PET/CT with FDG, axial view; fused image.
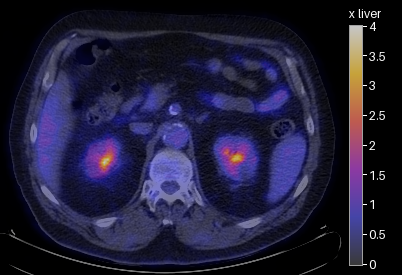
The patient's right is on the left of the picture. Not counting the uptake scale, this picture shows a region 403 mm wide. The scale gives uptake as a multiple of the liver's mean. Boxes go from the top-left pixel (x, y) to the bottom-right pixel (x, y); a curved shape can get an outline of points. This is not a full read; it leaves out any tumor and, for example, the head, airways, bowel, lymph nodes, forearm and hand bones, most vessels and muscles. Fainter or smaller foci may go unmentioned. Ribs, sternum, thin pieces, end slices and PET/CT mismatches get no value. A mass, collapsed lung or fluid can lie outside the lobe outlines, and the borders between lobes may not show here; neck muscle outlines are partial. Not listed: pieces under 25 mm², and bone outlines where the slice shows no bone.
Abdomen.
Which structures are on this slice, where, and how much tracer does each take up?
Left adrenal gland at (195, 112) to (207, 124). Left kidney (213, 136) to (257, 180): mean uptake 1.4 times the liver's. The right kidney is at (86, 139) to (120, 172), mean uptake 2.0 times the liver's. Liver (37, 71) to (73, 192): mean uptake on this slice 0.7 times the whole liver's mean. The pancreas is at (143, 84) to (167, 110). Spleen, (268, 136) to (306, 202), mean uptake 0.8 times the liver's. Aorta (163, 123) to (187, 147): mean uptake 0.9 times the liver's. Inferior vena cava: (130, 122) to (152, 133). The portal and splenic vein is at (148, 95) to (166, 107). Left deep back muscles, (175, 208) to (231, 245), mean uptake 0.3 times the liver's. The right deep back muscles are at (101, 208) to (162, 246), mean uptake 0.3 times the liver's. Vertebrae (parts of two levels) (147, 152) to (192, 211) and (163, 220) to (168, 223): mean uptake 0.7 times the liver's. Right ribs at (42, 79) to (50, 88) and (30, 124) to (36, 142) and (142, 182) to (150, 197) and (41, 186) to (57, 203) and (96, 218) to (116, 226). The left ribs are at (307, 117) to (313, 134) and (294, 176) to (307, 197) and (190, 185) to (202, 204) and (238, 218) to (260, 227).
On PET there is increased uptake at (224, 149) to (243, 164), in or next to the left kidney (peak uptake 3.4 times the liver's mean). On PET there is increased uptake at (99, 151) to (113, 170), in or next to the right kidney (peak uptake 3.9 times the liver's mean).